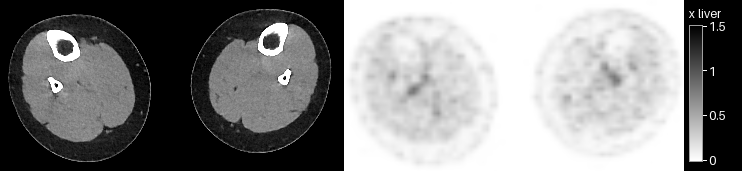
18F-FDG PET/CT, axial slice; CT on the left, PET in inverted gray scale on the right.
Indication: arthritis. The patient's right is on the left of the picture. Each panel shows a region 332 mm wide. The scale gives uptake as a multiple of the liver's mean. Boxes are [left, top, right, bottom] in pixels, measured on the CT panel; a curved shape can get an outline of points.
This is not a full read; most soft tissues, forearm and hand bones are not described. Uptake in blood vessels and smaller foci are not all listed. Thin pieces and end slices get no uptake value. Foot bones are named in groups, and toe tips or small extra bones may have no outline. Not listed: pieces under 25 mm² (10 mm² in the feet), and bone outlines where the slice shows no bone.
Lower legs.
[{"structure": "left fibula", "location": "[279, 69, 291, 85]"}, {"structure": "right fibula", "location": "[48, 76, 62, 92]"}, {"structure": "left tibia", "location": "[259, 23, 288, 55]", "uptake": "mean uptake 0.1 times the liver's"}, {"structure": "right tibia", "location": "[47, 29, 79, 62]", "uptake": "mean uptake 0.1 times the liver's"}]